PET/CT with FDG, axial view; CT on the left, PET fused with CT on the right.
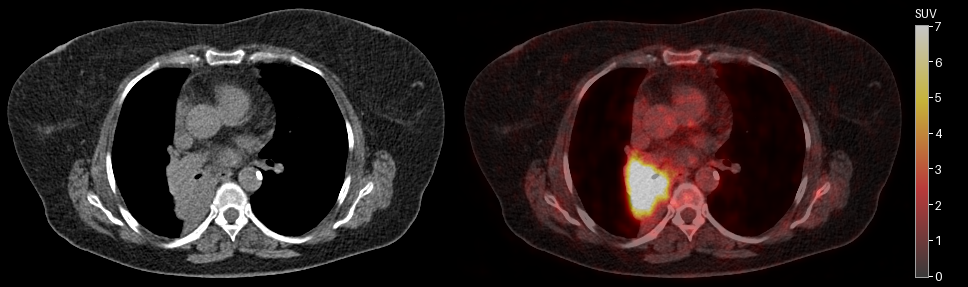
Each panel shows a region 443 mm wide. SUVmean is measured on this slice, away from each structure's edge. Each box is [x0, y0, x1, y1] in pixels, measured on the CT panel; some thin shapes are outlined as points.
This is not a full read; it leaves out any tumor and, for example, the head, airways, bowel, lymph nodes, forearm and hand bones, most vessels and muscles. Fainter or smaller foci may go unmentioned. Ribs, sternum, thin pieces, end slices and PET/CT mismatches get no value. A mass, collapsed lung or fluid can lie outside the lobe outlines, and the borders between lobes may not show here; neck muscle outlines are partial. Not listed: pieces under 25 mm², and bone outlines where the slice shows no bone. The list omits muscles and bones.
The slice passes through the chest.
Structures:
Left lower lobe: [250, 149, 346, 235]; SUVmean about 0.4
Right lower lobe: [143, 194, 179, 236]
Right middle lobe: [161, 171, 166, 185]
Left upper lobe: [261, 65, 346, 159]; SUVmean about 0.4
Right upper lobe: [113, 69, 186, 222]; SUVmean about 0.3
Left atrium: [217, 148, 232, 162]
Right atrium: [173, 99, 186, 124]
Aorta: [186, 105, 220, 138] and [238, 166, 262, 191]; SUVmean about 1.6
Main pulmonary artery: [215, 83, 249, 121]; SUVmean about 1.5
Pulmonary artery: [177, 154, 202, 176]
An area of increased uptake lies in the chest, right of the midline, next to the right upper lobe and the right lower lobe, covering [168, 151, 215, 218]; peak over SUV 7, where the scale ends.